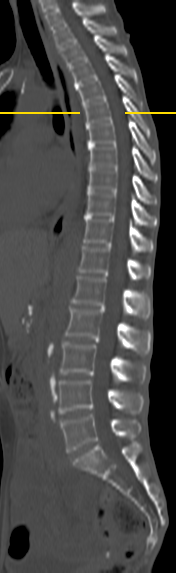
Sagittal CT along the spine; the yellow line, broken over the vertebra, marks the level of the next picture.
The line crosses the T6 vertebral body.
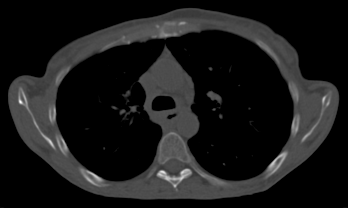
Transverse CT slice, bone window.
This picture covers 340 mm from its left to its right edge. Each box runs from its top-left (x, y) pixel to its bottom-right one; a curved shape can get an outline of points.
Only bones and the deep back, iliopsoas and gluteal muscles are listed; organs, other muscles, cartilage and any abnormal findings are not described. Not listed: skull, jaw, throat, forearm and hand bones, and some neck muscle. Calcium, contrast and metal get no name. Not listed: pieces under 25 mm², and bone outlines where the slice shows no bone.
| Structure | Location |
|---|---|
| T6 vertebra | (159, 133) to (189, 163) and (156, 171) to (190, 187) |
| part of T7 | (180, 168) to (190, 173) |
| left 3rd rib | (256, 40) to (278, 63) |
| left 4th rib | (290, 84) to (298, 101) |
| left 5th rib | (291, 116) to (298, 136) |
| left 6th rib | (265, 151) to (286, 178) |
| left 7th rib | (190, 160) to (219, 185) |
| right 2nd rib | (100, 37) to (126, 50) |
| right 3rd rib | (56, 67) to (69, 84) |
| right 4th rib | (50, 107) to (55, 124) |
| right 5th rib | (57, 136) to (67, 155) |
| right 6th rib | (80, 168) to (107, 186) |
| sternum | (156, 22) to (184, 37) |
| left scapula | (302, 93) to (330, 140) |
| right scapula | (18, 89) to (55, 148) |
| left deep back muscles | (180, 179) to (209, 195) |
| right deep back muscles | (142, 179) to (170, 195) |